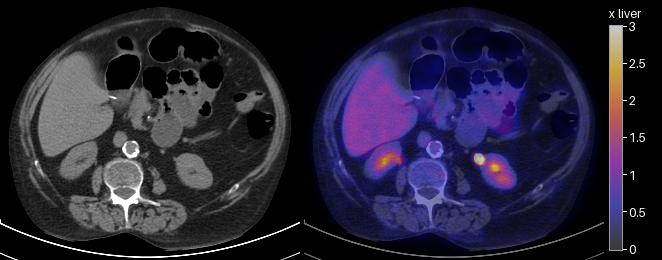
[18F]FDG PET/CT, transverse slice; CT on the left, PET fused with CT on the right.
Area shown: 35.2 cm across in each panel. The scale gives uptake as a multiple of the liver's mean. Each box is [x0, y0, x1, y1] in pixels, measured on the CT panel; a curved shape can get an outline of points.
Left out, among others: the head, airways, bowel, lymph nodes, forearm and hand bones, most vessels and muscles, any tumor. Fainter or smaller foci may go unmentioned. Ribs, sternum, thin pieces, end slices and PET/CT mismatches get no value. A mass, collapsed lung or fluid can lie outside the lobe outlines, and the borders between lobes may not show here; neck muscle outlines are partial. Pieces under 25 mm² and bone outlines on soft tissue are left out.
The slice passes through the abdomen.
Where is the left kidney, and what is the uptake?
At [176, 153, 212, 189]; about 1.3 x liver.
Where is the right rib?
At [35, 161, 41, 174].
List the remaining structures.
Aorta: [122, 141, 138, 156]; about 0.8 x liver
Right psoas muscle: [92, 168, 101, 191]
IVC: [113, 131, 126, 146]
Left psoas muscle: [151, 171, 163, 194]
Left rib: [230, 185, 237, 192]
Stomach with its contents: [149, 27, 220, 61] and [119, 38, 131, 51]; about 0.2 x liver
Left paraspinal muscles: [131, 206, 182, 233]; about 0.3 x liver
Vertebra: outline 121,159 134,162 140,168 142,180 138,194 157,204 144,201 130,203 126,210 126,221 123,206 113,203 112,192 104,180 106,166; about 0.6 x liver
Right paraspinal muscles: [72, 207, 122, 229]; about 0.4 x liver
Liver: [37, 52, 113, 156]; mean uptake on this slice 1.0 times the whole liver's mean
Pancreas: [128, 89, 147, 126]; about 0.6 x liver
Right kidney: [59, 141, 97, 179]
On PET there is increased uptake at [170, 153, 180, 164] and [187, 164, 195, 171], in or next to the left kidney (highest among them: peak above the display maximum of 3 x liver). On PET there is increased uptake at [77, 157, 85, 164], in or next to the right kidney (up to 2.6 x liver).